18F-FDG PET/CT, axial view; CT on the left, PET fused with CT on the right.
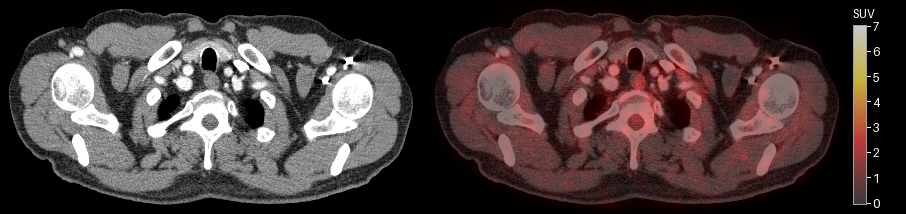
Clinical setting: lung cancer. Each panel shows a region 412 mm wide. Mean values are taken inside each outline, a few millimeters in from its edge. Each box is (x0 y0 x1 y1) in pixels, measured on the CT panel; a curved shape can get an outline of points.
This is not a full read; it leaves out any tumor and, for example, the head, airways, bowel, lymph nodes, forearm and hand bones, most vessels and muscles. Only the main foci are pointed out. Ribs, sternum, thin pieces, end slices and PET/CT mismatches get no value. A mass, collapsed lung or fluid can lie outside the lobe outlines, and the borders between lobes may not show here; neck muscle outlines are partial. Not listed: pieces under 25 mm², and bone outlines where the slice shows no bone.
Level of the thoracic inlet.
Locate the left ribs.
At (260 91 273 107) and (229 101 238 116) and (257 128 273 141).
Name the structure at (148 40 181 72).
Right clavicle, SUVmean 1.1.
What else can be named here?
Left upper lobe: (248 104 262 126)
Left clavicle: (237 43 269 72); SUVmean 1.3
Right deep back muscles: (172 131 202 163); SUVmean 0.7
Left scapula: (305 109 360 138) and (330 143 349 175); SUVmean 1.1
Right scapula: (68 102 118 132) and (72 134 88 165); SUVmean 0.9
Right thyroid lobe: (183 41 205 61)
Left thyroid lobe: (206 41 232 61)
Right humerus: (51 63 93 113); SUVmean 0.5
Vertebrae (parts of two levels): (192 90 222 101) and outline 217,104 227,111 231,130 220,133 211,142 210,167 205,167 203,137 196,130 180,130 179,127 191,120 197,108
Right ribs: (148 90 159 104) and outline 187,102 192,107 189,114 169,123 162,135 156,136 149,132 149,128 168,121 180,112
Left deep back muscles: (214 134 242 166); SUVmean 0.6
Right upper lobe: (162 99 176 113)
Left humerus: (332 73 372 120); SUVmean 0.6